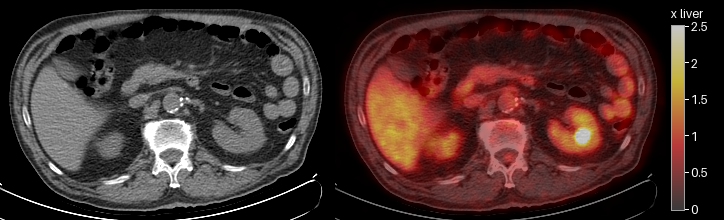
FDG PET/CT, axial view; left: CT; right: fused PET/CT.
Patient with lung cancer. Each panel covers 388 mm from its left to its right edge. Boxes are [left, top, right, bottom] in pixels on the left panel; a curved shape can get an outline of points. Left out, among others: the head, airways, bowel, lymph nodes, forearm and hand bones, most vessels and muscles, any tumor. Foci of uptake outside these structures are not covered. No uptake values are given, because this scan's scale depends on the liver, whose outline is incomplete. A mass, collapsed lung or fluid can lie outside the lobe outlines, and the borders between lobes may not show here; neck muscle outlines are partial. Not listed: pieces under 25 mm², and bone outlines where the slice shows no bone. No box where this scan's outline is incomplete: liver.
The slice passes through the abdomen.
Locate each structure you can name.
The gallbladder is at [55, 59, 79, 79]. The left kidney is at [212, 107, 265, 152]. Pancreas at [134, 63, 166, 83]. Aorta: [162, 91, 182, 111]. The inferior vena cava is at [129, 94, 147, 107]. Left deep back muscles at [180, 165, 243, 194]. The right deep back muscles are at [104, 173, 165, 199]. The vertebrae (parts of two levels) are at [146, 119, 191, 174] and [160, 162, 185, 187]. Right ribs at [23, 107, 29, 126] and [49, 163, 61, 174] and [104, 176, 130, 183]. Left ribs at [304, 81, 309, 94] and [285, 136, 295, 149] and [223, 167, 245, 171].